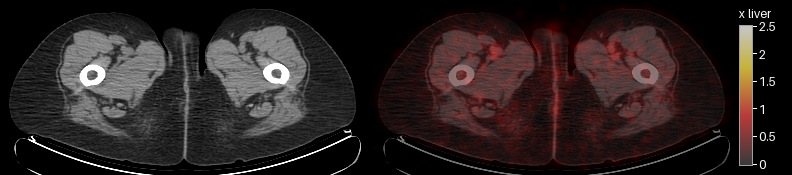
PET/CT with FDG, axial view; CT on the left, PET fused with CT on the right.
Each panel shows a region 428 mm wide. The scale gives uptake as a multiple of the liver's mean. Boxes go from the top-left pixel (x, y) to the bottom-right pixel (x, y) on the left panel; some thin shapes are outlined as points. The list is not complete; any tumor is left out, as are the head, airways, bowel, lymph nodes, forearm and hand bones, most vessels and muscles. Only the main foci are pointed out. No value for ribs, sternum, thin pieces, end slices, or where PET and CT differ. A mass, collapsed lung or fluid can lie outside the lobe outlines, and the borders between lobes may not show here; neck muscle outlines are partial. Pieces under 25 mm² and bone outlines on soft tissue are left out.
Upper thighs.
On this slice:
Left gluteus maximus: (256, 94) to (301, 132); mean uptake 0.2 times the liver's
Right gluteus maximus: (70, 98) to (120, 134); mean uptake 0.2 times the liver's
Left femur: (263, 63) to (289, 83); mean uptake 0.3 times the liver's
Right femur: (80, 64) to (104, 86); mean uptake 0.3 times the liver's